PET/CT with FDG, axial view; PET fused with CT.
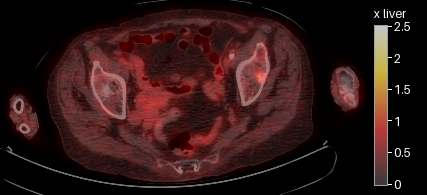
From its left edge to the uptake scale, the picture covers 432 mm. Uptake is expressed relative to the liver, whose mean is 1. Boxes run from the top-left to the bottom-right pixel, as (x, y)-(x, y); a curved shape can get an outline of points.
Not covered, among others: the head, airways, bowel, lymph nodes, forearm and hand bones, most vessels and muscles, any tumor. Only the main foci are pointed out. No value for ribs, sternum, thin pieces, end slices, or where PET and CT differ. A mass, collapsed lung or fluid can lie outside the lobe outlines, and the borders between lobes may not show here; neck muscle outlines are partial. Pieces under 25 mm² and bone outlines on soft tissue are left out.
Pelvis.
| Structure | Location | Uptake |
|---|---|---|
| left external iliac or femoral artery | (229, 49)-(234, 59) | - |
| right external iliac or femoral artery | (120, 59)-(125, 64) | - |
| left external iliac or femoral vein | (224, 57)-(230, 69) | - |
| right external iliac or femoral vein | (125, 63)-(133, 71) | - |
| left gluteus maximus | outline (295, 88) (299, 91) (299, 101) (293, 118) (268, 138) (236, 156) (228, 157) (230, 148) (277, 111) | about 0.3 x liver |
| right gluteus maximus | outline (65, 111) (114, 140) (147, 153) (154, 159) (157, 167) (148, 168) (89, 149) (69, 129) (64, 118) | about 0.3 x liver |
| left gluteus medius | outline (284, 39) (292, 43) (297, 54) (296, 85) (283, 103) (260, 114) (258, 107) (271, 96) (287, 72) (288, 57) (282, 44) | about 0.3 x liver |
| right gluteus medius | (58, 63)-(89, 120) | about 0.3 x liver |
| left gluteus minimus | outline (276, 39) (281, 44) (283, 65) (268, 94) (260, 99) (273, 65) (272, 44) | about 0.3 x liver |
| right gluteus minimus | outline (79, 61) (82, 64) (84, 81) (101, 111) (92, 108) (75, 85) (75, 70) | - |
| left iliopsoas muscle | outline (261, 29) (266, 31) (265, 38) (255, 45) (248, 57) (236, 62) (236, 52) | about 0.3 x liver |
| right iliopsoas muscle | (89, 48)-(124, 75) | about 0.4 x liver |
| left iliac bone and acetabulum | (237, 43)-(269, 105) | about 0.5 x liver |
| right iliac bone and acetabulum | (91, 61)-(125, 118) | about 0.4 x liver |
| sacrum | outline (212, 155) (217, 155) (216, 162) (202, 161) (197, 171) (193, 166) (187, 166) (178, 172) (169, 167) (170, 165) (159, 166) (157, 162) (158, 160) (165, 162) (201, 161) | - |